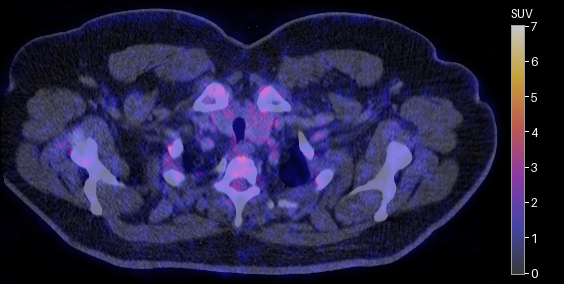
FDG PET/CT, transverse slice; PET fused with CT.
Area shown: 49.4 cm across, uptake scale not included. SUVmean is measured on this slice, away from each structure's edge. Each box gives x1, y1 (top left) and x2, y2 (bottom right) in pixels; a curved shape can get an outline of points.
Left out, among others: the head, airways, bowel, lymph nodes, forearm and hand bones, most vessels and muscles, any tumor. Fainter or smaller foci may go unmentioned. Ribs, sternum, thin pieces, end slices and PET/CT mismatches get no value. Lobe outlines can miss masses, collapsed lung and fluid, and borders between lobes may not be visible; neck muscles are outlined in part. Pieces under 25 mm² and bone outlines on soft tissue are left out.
Level of the thoracic inlet.
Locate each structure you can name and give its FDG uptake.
Outlined structures:
Left upper lobe: x1=281 y1=148 x2=307 y2=184
Left thyroid lobe: x1=246 y1=107 x2=272 y2=141; SUVmean 1.9
Right thyroid lobe: x1=213 y1=107 x2=245 y2=136; SUVmean 1.4
Left deep back muscles: x1=244 y1=197 x2=276 y2=227; SUVmean 0.8
Right deep back muscles: x1=197 y1=193 x2=233 y2=222; SUVmean 0.8
Left clavicle: x1=258 y1=87 x2=292 y2=111; SUVmean 1.5
Right clavicle: x1=191 y1=84 x2=228 y2=111; SUVmean 1.9
Left humerus: x1=393 y1=134 x2=407 y2=146
Right humerus: x1=67 y1=127 x2=91 y2=149
Left scapula: outline 391,142 407,147 411,159 394,173 395,193 387,205 385,218 377,220 375,214 381,205 382,193 375,188 350,193 365,185 383,164 386,148; SUVmean 1.2
Right scapula: x1=71 y1=139 x2=116 y2=213; SUVmean 1.2
Vertebra: outline 237,157 250,159 256,176 253,184 243,176 235,176 228,185 237,193 249,188 259,190 243,202 239,224 235,224 237,208 234,200 223,190 212,187 224,178 229,163; SUVmean 2.0
Right ribs: x1=169 y1=140 x2=182 y2=156 and x1=215 y1=159 x2=225 y2=171 and x1=164 y1=171 x2=183 y2=184
Left ribs: x1=300 y1=133 x2=313 y2=158 and x1=317 y1=171 x2=331 y2=189